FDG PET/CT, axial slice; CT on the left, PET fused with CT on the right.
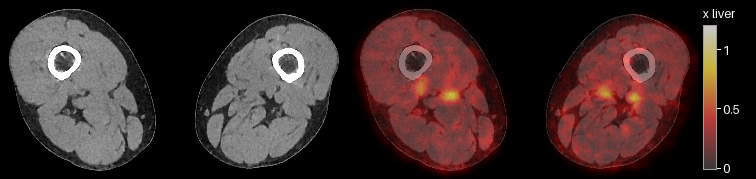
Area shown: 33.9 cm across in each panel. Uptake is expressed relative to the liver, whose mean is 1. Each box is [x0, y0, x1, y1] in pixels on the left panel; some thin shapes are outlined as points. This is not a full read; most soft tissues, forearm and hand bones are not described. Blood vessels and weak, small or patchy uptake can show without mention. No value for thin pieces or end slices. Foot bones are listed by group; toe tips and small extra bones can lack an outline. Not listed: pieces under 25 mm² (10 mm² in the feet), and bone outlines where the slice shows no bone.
Thighs.
Left femur, [272, 47, 305, 82], about 0.1 x liver. Right femur [47, 44, 80, 80]: about 0.1 x liver.